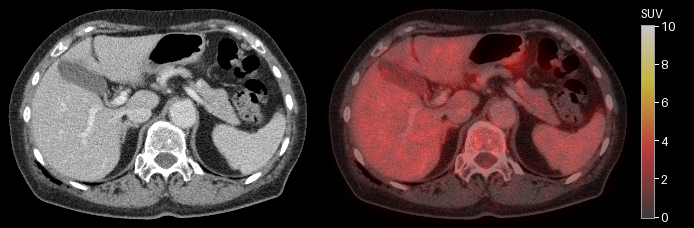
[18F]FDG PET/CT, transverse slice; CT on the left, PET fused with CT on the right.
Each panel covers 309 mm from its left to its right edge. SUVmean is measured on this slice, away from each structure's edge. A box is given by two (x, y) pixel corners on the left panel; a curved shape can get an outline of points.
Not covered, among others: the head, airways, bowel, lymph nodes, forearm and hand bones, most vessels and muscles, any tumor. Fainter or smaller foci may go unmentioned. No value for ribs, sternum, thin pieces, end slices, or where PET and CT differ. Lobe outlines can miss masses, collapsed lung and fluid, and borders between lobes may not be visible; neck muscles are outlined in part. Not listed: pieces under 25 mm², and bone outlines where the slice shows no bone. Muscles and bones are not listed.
Abdominal level.
Anatomy and uptake:
Right adrenal gland: (121, 122)-(137, 141)
Gallbladder: (58, 60)-(103, 92); SUVmean 2.3, below the liver
Liver: (32, 34)-(162, 179); SUVmean 2.8
Pancreas: (192, 80)-(236, 122) and (161, 68)-(188, 75); SUVmean 2.1, below the liver
Spleen: (211, 108)-(285, 173); SUVmean 2.4, similar to the liver
Stomach: (148, 31)-(210, 75); SUVmean 0.8, well below the liver
Aorta: (169, 100)-(196, 127); SUVmean 1.9, below the liver
Inferior vena cava: (126, 105)-(150, 122); SUVmean 2.3, below the liver
Portal and splenic vein: (186, 88)-(214, 113) and (106, 93)-(125, 105) and (232, 119)-(239, 124)